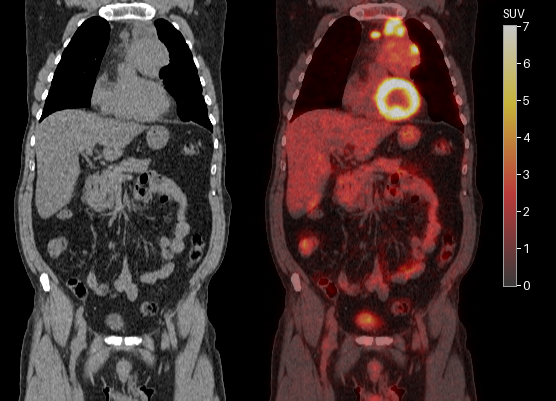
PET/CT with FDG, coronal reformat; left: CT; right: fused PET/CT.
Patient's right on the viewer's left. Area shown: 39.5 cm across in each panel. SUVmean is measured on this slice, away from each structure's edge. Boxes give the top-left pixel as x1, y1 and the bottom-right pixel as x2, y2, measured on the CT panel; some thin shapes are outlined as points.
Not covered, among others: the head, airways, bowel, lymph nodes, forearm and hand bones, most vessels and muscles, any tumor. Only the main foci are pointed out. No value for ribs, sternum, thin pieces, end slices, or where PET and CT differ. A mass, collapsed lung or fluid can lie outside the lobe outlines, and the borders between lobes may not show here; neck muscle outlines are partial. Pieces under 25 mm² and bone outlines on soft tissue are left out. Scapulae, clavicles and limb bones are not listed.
The plane lies in the middle of the trunk.
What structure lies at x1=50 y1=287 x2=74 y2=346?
Right iliopsoas, SUVmean about 0.8.
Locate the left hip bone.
At x1=124 y1=337 x2=140 y2=344.
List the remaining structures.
Left lower lobe: x1=190 y1=118 x2=211 y2=128
Left iliopsoas: x1=174 y1=287 x2=199 y2=336; SUVmean about 0.6
Left iliac or femoral vein: x1=161 y1=330 x2=168 y2=344
Liver: x1=34 y1=107 x2=145 y2=218; SUVmean about 1.9
Myocardium: x1=125 y1=79 x2=170 y2=121; SUVmean about 6.8
Left ventricle: x1=135 y1=84 x2=163 y2=115; SUVmean about 3.7
Stomach: x1=146 y1=126 x2=168 y2=149; SUVmean about 2.2
Right ventricle: x1=112 y1=66 x2=137 y2=119; SUVmean about 1.8
Right ribs: x1=99 y1=7 x2=105 y2=16 and x1=78 y1=19 x2=83 y2=25 and x1=63 y1=39 x2=69 y2=46 and x1=54 y1=54 x2=60 y2=63 and x1=48 y1=73 x2=52 y2=81 and x1=42 y1=90 x2=47 y2=98 and x1=37 y1=111 x2=41 y2=119 and x1=30 y1=137 x2=33 y2=145 and x1=29 y1=161 x2=33 y2=170
Right iliac or femoral vein: x1=76 y1=319 x2=86 y2=346; SUVmean about 1.1
Right upper lobe: x1=52 y1=15 x2=107 y2=74; SUVmean about 0.5
Left iliac or femoral artery: x1=164 y1=315 x2=176 y2=346
Portal and splenic vein: x1=116 y1=174 x2=133 y2=181 and x1=98 y1=163 x2=112 y2=173 and x1=83 y1=148 x2=92 y2=158
Right atrium: x1=89 y1=73 x2=113 y2=115; SUVmean about 1.3
Right hip bone: x1=105 y1=335 x2=121 y2=344 and x1=40 y1=272 x2=49 y2=289; SUVmean about 1.3
Right middle lobe: x1=40 y1=73 x2=94 y2=117; SUVmean about 0.5
Left upper lobe: x1=154 y1=17 x2=206 y2=119; SUVmean about 0.5
Right iliac or femoral artery: x1=75 y1=305 x2=82 y2=325 and x1=72 y1=339 x2=75 y2=346
Sternum: x1=111 y1=2 x2=145 y2=20
Pancreas: outline 126,159 151,159 156,161 156,164 149,162 148,170 121,171 120,175 116,173 115,205 102,211 97,207 93,207 93,204 90,203 90,191 98,183 100,174 107,174 113,170 113,167; SUVmean about 2.0
Left ribs: x1=172 y1=22 x2=178 y2=29 and x1=185 y1=41 x2=191 y2=50 and x1=193 y1=58 x2=198 y2=66 and x1=199 y1=77 x2=203 y2=85 and x1=204 y1=96 x2=210 y2=104 and x1=209 y1=114 x2=215 y2=125 and x1=215 y1=141 x2=217 y2=147 and x1=211 y1=165 x2=215 y2=173
Increased uptake in the chest, near the midline, next to the sternum covers x1=119 y1=17 x2=154 y2=38 (peak over SUV 7, where the scale ends). Focal uptake in the chest, left of the midline, next to the left upper lobe, at x1=134 y1=41 x2=168 y2=66: peak over SUV 7, where the scale ends.